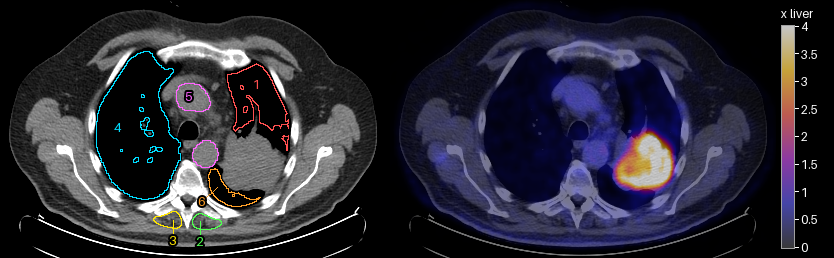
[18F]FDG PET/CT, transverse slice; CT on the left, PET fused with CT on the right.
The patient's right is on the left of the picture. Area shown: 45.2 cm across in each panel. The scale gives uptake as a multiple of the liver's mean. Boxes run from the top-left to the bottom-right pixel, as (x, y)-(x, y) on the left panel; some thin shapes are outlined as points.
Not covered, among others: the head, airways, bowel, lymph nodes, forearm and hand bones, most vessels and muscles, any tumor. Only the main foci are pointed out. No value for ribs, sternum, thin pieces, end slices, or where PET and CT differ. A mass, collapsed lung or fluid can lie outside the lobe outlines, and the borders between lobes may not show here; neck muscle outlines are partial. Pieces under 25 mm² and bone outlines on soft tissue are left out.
Thoracic level.
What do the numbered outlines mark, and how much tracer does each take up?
1: left upper lobe, mean uptake 0.3 times the liver's
2: left deep back muscles, mean uptake 0.3 times the liver's
3: right deep back muscles, mean uptake 0.3 times the liver's
4: right upper lobe, mean uptake 0.2 times the liver's
5: aorta, mean uptake 0.8 times the liver's
6: left lower lobe
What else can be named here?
Left scapula: outline (323, 146) (329, 147) (331, 152) (319, 159) (313, 175) (289, 196) (284, 211) (277, 213) (288, 195) (313, 172) (318, 151)
Right scapula: outline (58, 145) (66, 145) (71, 149) (79, 177) (109, 210) (117, 213) (117, 216) (99, 211) (98, 200) (76, 176) (71, 158) (57, 151)
Sternum: (170, 40)-(229, 66)
Vertebrae (parts of two levels): (174, 164)-(203, 196) and (171, 197)-(183, 208) and (191, 199)-(203, 209) and (155, 205)-(171, 215) and (203, 208)-(219, 218) and (181, 210)-(195, 226); mean uptake 0.5 times the liver's
Right ribs: (107, 52)-(129, 85) and (89, 111)-(94, 133) and (90, 152)-(100, 172) and (105, 187)-(121, 201) and outline (171, 187) (175, 195) (169, 201) (151, 211) (139, 208) (142, 204) (164, 198) (171, 191)
Left ribs: (270, 70)-(284, 97) and (291, 121)-(297, 142) and (284, 155)-(295, 176) and outline (204, 193) (217, 204) (237, 212) (237, 215) (223, 216) (207, 203) (203, 197) and (260, 194)-(278, 208)
An area of increased uptake lies in the chest, left of the midline, next to the left lower lobe, covering (223, 129)-(284, 192); peak over 4 x liver, where the scale ends.